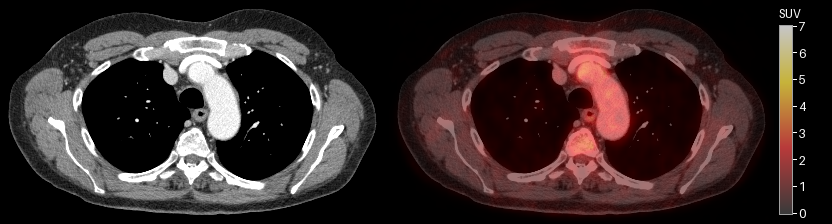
FDG PET/CT, transverse slice; CT on the left, PET fused with CT on the right.
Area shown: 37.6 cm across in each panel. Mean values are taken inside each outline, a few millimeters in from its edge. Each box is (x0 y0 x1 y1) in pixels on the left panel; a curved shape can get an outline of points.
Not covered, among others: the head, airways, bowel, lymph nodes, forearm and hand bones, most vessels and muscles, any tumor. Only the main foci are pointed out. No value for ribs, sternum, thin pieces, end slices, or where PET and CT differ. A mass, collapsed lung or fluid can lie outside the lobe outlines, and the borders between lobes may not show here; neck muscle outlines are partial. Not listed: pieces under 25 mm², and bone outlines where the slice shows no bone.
Thoracic level.
[{"structure": "lower lobe of the left lung", "location": "(225 165 261 179)"}, {"structure": "upper lobe of the left lung", "location": "(216 51 312 176)", "uptake": "mean SUV 0.5"}, {"structure": "upper lobe of the right lung", "location": "(82 59 189 172)", "uptake": "mean SUV 0.5"}, {"structure": "aorta", "location": "(202 68 240 139)", "uptake": "mean SUV 2.4"}, {"structure": "left paraspinal muscles", "location": "(196 174 226 192)", "uptake": "mean SUV 0.9"}, {"structure": "right paraspinal muscles", "location": "(158 173 186 190)", "uptake": "mean SUV 0.8"}, {"structure": "left scapula", "location": "outline 338,125 343,127 341,132 328,143 319,162 292,192 293,186 307,174 318,157 330,130"}, {"structure": "right scapula", "location": "outline 49,118 63,122 71,154 88,171 94,183 102,192 95,190 91,178 69,155 62,133 49,122"}, {"structure": "sternum", "location": "(169 37 226 55)"}, {"structure": "vertebrae (parts of two levels)", "location": "(177 128 209 155) and (178 159 207 171) and (185 171 197 182) and (162 171 171 177) and (211 173 221 179)", "uptake": "mean SUV 2.8"}, {"structure": "right ribs", "location": "(133 48 147 59) and (91 62 109 73) and (73 90 81 110) and (82 128 97 155) and outline 174,151 177,155 176,160 154,179 127,181 119,176 119,174 137,174 152,170 163,164"}, {"structure": "left ribs", "location": "(276 54 295 69) and (310 85 320 109) and (298 130 314 161) and outline 210,153 214,160 231,174 251,182 263,183 263,186 260,189 253,189 228,182 208,162 207,157"}]